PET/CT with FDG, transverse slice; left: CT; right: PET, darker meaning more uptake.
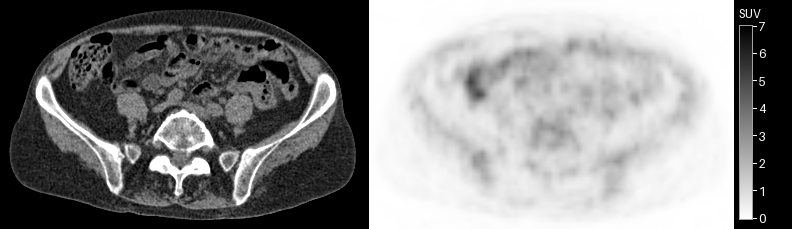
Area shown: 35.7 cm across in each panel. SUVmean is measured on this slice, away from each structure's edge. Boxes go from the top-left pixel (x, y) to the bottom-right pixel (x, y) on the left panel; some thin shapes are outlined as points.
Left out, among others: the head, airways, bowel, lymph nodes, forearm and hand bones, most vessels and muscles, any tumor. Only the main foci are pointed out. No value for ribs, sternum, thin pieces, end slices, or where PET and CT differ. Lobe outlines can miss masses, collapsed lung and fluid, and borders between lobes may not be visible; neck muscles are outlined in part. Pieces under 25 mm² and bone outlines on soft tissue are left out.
Pelvic level.
| Structure | Location | Uptake |
|---|---|---|
| left iliac artery | (207, 102) to (223, 116) | - |
| right common iliac artery | (167, 88) to (183, 103) | - |
| left iliac vein | (182, 102) to (211, 119) | - |
| right common iliac vein | (153, 102) to (169, 112) | - |
| left deep back muscles | (185, 179) to (226, 209) | SUVmean 0.7 |
| right deep back muscles | (129, 171) to (172, 204) | SUVmean 0.6 |
| left gluteus medius | outline (329, 110) (331, 121) (317, 144) (263, 180) (256, 180) (259, 168) (270, 154) | SUVmean 0.8 |
| right gluteus medius | outline (44, 111) (83, 140) (97, 157) (100, 172) (90, 169) (77, 155) (59, 146) (48, 135) (41, 118) | SUVmean 1.0 |
| left psoas | (224, 96) to (252, 124) | SUVmean 1.9 |
| left iliopsoas | (278, 124) to (291, 133) | - |
| right psoas | (118, 93) to (146, 123) | SUVmean 1.4 |
| left ilium | outline (320, 72) (327, 72) (333, 79) (333, 103) (322, 115) (283, 140) (267, 155) (256, 170) (250, 194) (237, 204) (233, 198) (234, 176) (243, 153) (267, 146) (287, 135) (302, 120) (311, 106) | SUVmean 1.7 |
| right ilium | outline (42, 75) (49, 79) (56, 105) (68, 118) (100, 141) (115, 144) (121, 158) (119, 169) (123, 182) (118, 194) (108, 188) (104, 167) (96, 153) (37, 102) (36, 86) | SUVmean 1.8 |
| sacrum | (219, 152) to (238, 171) and (124, 144) to (139, 163) | SUVmean 1.5 |
| vertebra | (153, 112) to (213, 152) and outline (165, 159) (177, 170) (190, 167) (196, 162) (205, 172) (185, 175) (181, 181) (181, 194) (176, 195) (176, 179) (153, 169) (157, 162) | SUVmean 2.2 |
There is also increased uptake at (98, 74) to (114, 97) (peak SUV 5.2 in this picture), outside the named organs.